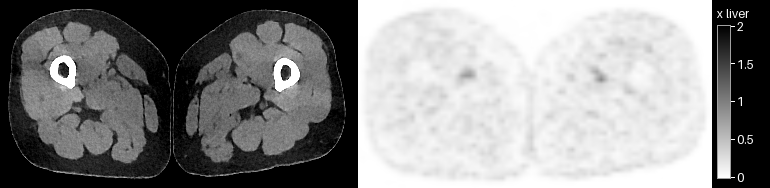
PET/CT with FDG, axial view; left: CT; right: PET, darker meaning more uptake.
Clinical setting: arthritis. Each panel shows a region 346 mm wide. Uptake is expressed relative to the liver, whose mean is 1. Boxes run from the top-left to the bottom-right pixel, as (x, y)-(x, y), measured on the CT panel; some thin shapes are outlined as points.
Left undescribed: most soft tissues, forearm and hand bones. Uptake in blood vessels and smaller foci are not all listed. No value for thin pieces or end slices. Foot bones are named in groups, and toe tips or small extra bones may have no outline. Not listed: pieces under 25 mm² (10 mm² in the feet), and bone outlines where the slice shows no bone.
Thigh level.
The left femur is at (274, 56)-(299, 90), mean uptake 0.1 times the liver's. Right femur (49, 53)-(76, 87): mean uptake 0.1 times the liver's.